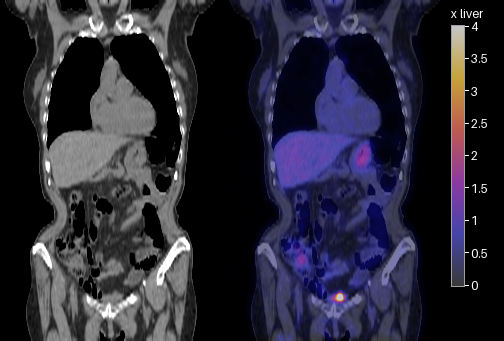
PET/CT with FDG, coronal slice; left: CT; right: fused PET/CT.
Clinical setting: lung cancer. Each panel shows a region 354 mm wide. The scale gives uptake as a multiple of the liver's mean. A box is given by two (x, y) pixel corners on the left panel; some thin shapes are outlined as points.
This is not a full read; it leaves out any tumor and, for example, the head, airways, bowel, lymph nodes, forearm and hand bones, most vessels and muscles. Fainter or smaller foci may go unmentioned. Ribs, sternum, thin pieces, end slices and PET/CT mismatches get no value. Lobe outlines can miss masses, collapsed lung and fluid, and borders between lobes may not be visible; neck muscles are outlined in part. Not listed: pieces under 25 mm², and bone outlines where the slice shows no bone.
The plane lies in the front part of the trunk.
On this slice:
- Urinary bladder: (102, 294)-(122, 302); peak over 4 x liver, where the scale ends
- Liver: (50, 131)-(129, 187); here 1.0 times the whole liver's mean
- Left lower lobe: (154, 106)-(180, 143); mean uptake 0.1 times the liver's
- Right lower lobe: (48, 135)-(55, 146)
- Right middle lobe: (48, 91)-(93, 134); mean uptake 0.1 times the liver's
- Left upper lobe: (110, 34)-(175, 112); mean uptake 0.1 times the liver's
- Right upper lobe: (50, 38)-(102, 99); mean uptake 0.1 times the liver's
- Pancreas: (96, 166)-(123, 180)
- Stomach: (124, 141)-(146, 174); mean uptake 1.3 times the liver's
- Myocardium: outline (132, 94) (133, 97) (145, 97) (146, 100) (152, 103) (156, 121) (149, 134) (135, 134) (135, 131) (131, 130) (121, 112) (121, 100) (124, 97) (131, 97)
- Right atrium: (89, 88)-(109, 124); mean uptake 0.6 times the liver's
- Left ventricle: (130, 100)-(151, 130); mean uptake 0.6 times the liver's
- Right ventricle: (102, 103)-(134, 134); mean uptake 0.6 times the liver's
- Aorta: (100, 59)-(118, 96); mean uptake 0.6 times the liver's
- Left external iliac or femoral artery: (143, 278)-(146, 287)
- Right external iliac or femoral artery: (70, 285)-(73, 302)
- Left external iliac or femoral vein: (140, 285)-(142, 293)
- Right femoral vein: (72, 291)-(76, 306)
- Main pulmonary artery: (117, 78)-(131, 96); mean uptake 0.6 times the liver's
- Left gluteus medius: (176, 260)-(186, 287); mean uptake 0.2 times the liver's
- Left gluteus minimus: (168, 257)-(179, 290); mean uptake 0.2 times the liver's
- Right gluteus minimus: (40, 260)-(44, 268)
- Left iliopsoas: (146, 257)-(164, 312); mean uptake 0.3 times the liver's
- Right iliopsoas: (53, 266)-(67, 302); mean uptake 0.3 times the liver's
- Left ilium: outline (179, 238) (185, 238) (189, 244) (189, 249) (180, 249) (179, 252) (175, 253) (172, 262) (165, 269) (163, 281) (161, 284) (157, 284) (157, 272) (165, 260) (168, 259) (173, 244); mean uptake 0.4 times the liver's
- Left pubic bone: outline (131, 294) (136, 297) (134, 302) (128, 302) (127, 306) (120, 309) (114, 318) (109, 318) (109, 307) (115, 307) (116, 303) (122, 303) (123, 300) (126, 300)
- Right ilium: (33, 244)-(50, 265)
- Right pubic bone: outline (87, 297) (90, 297) (91, 300) (96, 300) (97, 303) (102, 303) (102, 306) (106, 307) (107, 315) (105, 315) (104, 318) (98, 309) (95, 309) (94, 306) (90, 306) (90, 303) (87, 302)
- Left clavicle: (116, 16)-(131, 30); mean uptake 0.3 times the liver's
- Right clavicle: (89, 19)-(101, 33)
- Right ribs: (82, 31)-(85, 37) and (69, 38)-(73, 43) and (60, 56)-(63, 62) and (52, 72)-(55, 77) and (48, 84)-(51, 90) and (45, 97)-(48, 105) and (44, 113)-(47, 121) and (43, 135)-(46, 143)
- Left ribs: (132, 28)-(139, 33) and (149, 38)-(153, 43) and (160, 53)-(162, 58) and (165, 66)-(170, 71) and (171, 81)-(174, 87) and (174, 94)-(178, 99) and (177, 106)-(181, 115) and (180, 125)-(183, 134) and (178, 150)-(181, 162)